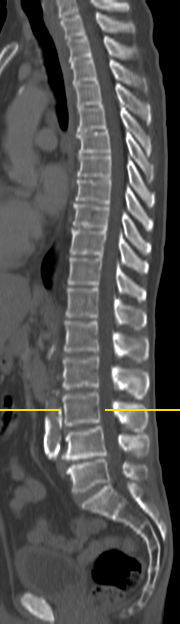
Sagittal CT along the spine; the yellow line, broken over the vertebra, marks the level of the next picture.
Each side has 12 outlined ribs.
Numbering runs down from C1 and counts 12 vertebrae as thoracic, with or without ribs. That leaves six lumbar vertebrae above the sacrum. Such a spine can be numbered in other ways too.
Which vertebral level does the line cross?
The slice is at L4.
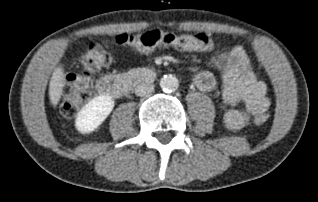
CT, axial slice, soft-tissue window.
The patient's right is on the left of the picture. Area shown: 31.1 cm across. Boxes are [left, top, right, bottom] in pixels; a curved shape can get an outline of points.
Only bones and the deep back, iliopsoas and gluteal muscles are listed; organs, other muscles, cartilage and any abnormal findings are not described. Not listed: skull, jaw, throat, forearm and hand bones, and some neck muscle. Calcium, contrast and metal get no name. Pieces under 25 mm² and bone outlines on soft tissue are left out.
Structures:
- L4 vertebra: outline 155,95 171,96 181,104 184,128 158,129 149,135 162,146 181,135 189,149 187,152 183,148 171,150 163,178 159,177 162,158 157,149 144,142 116,146 141,132 139,109
- Left deep back muscles: [169, 145, 226, 183]
- Right deep back muscles: [97, 148, 157, 183]
- Left psoas: [187, 91, 213, 132]
- Right psoas: [111, 102, 134, 137]